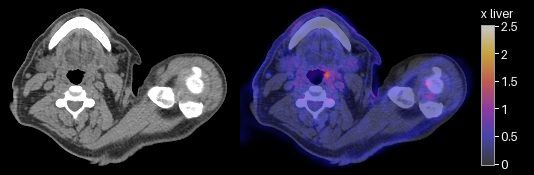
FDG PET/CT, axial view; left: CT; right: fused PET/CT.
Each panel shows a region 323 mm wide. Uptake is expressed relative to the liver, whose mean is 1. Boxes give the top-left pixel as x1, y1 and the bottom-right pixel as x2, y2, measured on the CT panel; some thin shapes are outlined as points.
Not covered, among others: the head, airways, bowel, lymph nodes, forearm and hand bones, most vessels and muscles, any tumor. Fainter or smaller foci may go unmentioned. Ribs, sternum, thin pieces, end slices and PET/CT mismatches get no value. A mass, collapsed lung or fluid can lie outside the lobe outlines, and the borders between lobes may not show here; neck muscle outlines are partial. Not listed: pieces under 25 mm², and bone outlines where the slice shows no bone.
Level of the middle cervical spine.
On this slice:
Left clavicle: x1=148 y1=87 x2=174 y2=107; mean uptake 0.4 times the liver's
Left humerus: x1=183 y1=66 x2=204 y2=96; mean uptake 0.6 times the liver's
Left scapula: x1=176 y1=87 x2=201 y2=118; mean uptake 0.4 times the liver's
Cervical vertebrae (parts of two levels): x1=70 y1=86 x2=81 y2=92 and outline 83,90 84,96 87,99 92,99 93,104 91,106 85,105 75,118 66,107 56,104 58,99 65,97 65,93 68,92 71,97 77,98 82,94
Focal uptake at the level of the middle of the neck, left of the midline, in front of the spine, at x1=85 y1=73 x2=88 y2=77: peak uptake 1.7 times the liver's mean.